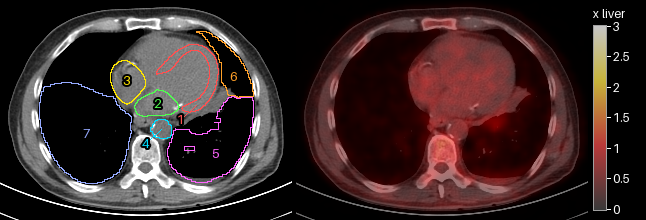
FDG PET/CT, axial view; CT on the left, PET fused with CT on the right.
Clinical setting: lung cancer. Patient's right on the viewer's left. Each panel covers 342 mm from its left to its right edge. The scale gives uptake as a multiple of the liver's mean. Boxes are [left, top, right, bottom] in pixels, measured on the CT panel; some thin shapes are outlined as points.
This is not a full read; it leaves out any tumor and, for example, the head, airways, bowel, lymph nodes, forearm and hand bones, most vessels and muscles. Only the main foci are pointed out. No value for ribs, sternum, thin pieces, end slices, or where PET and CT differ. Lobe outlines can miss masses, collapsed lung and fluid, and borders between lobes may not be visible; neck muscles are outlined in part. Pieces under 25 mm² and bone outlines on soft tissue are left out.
Thoracic level.
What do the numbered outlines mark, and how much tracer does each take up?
1: heart muscle, about 0.5 x liver
2: left atrium, about 0.7 x liver
3: right atrium, about 0.8 x liver
4: aorta, about 0.7 x liver
5: lower lobe of the left lung, about 0.3 x liver
6: upper lobe of the left lung, about 0.2 x liver
7: lower lobe of the right lung, about 0.2 x liver
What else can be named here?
Middle lobe of the right lung: [43, 29, 142, 95]; about 0.2 x liver
Left ventricle: [153, 51, 208, 106]; about 0.7 x liver
Right ventricle: [133, 34, 187, 75]; about 0.6 x liver
Left paraspinal muscles: [148, 182, 184, 200]; about 0.4 x liver
Right paraspinal muscles: [108, 182, 141, 199]; about 0.3 x liver
Sternum: [125, 18, 160, 29]
Vertebrae (parts of two levels): [120, 135, 170, 188] and [143, 185, 146, 196]; about 1.1 x liver
Right ribs: [53, 39, 69, 57] and [34, 79, 41, 97] and [32, 111, 38, 129] and [40, 144, 51, 163] and [68, 182, 101, 191]
Left ribs: [217, 33, 237, 52] and [252, 77, 258, 97] and [252, 116, 259, 136] and [233, 151, 248, 176] and [178, 182, 210, 192]